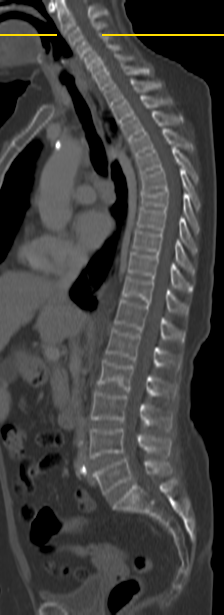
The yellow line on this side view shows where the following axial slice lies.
Level: C3.
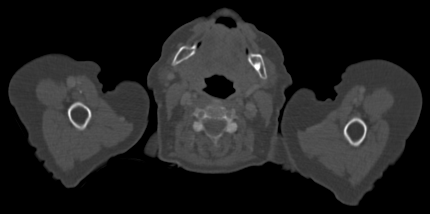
Transverse CT slice, bone window.
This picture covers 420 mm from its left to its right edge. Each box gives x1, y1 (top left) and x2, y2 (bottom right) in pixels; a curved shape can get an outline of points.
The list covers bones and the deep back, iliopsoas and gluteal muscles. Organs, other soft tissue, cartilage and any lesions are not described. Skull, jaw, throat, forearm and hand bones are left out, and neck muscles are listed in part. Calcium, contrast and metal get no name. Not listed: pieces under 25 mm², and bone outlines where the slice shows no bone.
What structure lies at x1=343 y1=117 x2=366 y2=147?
Left humerus.
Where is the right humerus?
At x1=68 y1=101 x2=91 y2=130.
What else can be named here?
Part of C4: x1=194 y1=121 x2=202 y2=129 and x1=209 y1=133 x2=220 y2=143
C3 vertebra: x1=194 y1=106 x2=237 y2=131